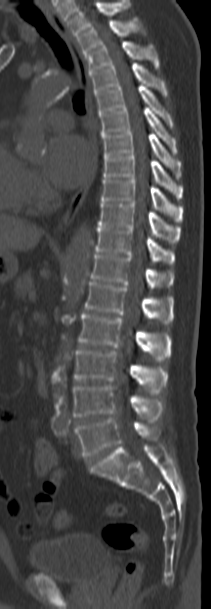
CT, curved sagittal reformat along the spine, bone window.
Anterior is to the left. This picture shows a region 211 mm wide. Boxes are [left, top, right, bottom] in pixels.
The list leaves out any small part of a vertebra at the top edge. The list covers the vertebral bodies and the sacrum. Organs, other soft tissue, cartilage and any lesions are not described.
Vertebral bodies, top to bottom:
- C7: [59, 0, 75, 16] (only partly shown)
- T1: [69, 14, 87, 32]
- T2: [78, 31, 98, 50]
- T3: [88, 50, 109, 68]
- T4: [92, 69, 116, 89]
- T5: [97, 90, 123, 111]
- T6: [102, 111, 129, 131]
- T7: [105, 134, 132, 155]
- T8: [105, 158, 133, 176]
- T9: [103, 182, 135, 200]
- T10: [102, 205, 133, 225]
- T11: [97, 228, 132, 251]
- T12: [92, 255, 129, 281]
- L1: [86, 283, 124, 311]
- L2: [80, 315, 120, 344]
- L3: [75, 351, 113, 378]
- L4: [73, 387, 113, 416]
- L5: [77, 420, 120, 454]
- Sacrum and coccyx: [89, 444, 185, 584]